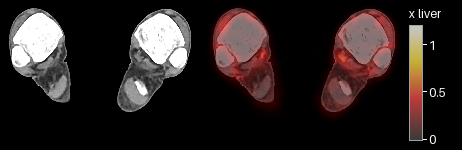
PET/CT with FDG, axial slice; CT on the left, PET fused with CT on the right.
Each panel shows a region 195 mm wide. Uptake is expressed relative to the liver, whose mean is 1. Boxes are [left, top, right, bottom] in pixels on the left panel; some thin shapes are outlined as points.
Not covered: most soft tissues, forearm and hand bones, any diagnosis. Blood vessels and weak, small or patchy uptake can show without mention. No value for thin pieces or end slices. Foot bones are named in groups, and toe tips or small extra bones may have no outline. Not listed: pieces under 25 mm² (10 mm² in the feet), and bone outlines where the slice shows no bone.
The slice passes through the ankles or feet.
| Structure | Location | Uptake |
|---|---|---|
| left fibula | [169, 47, 186, 66] | mean uptake 0.1 times the liver's |
| right fibula | [11, 44, 30, 66] | mean uptake 0.1 times the liver's |
| left tibia | [134, 14, 185, 63] | mean uptake 0.1 times the liver's |
| right tibia | [14, 14, 62, 62] | mean uptake 0.1 times the liver's |
| left tarsal bones | [129, 81, 146, 97] | - |